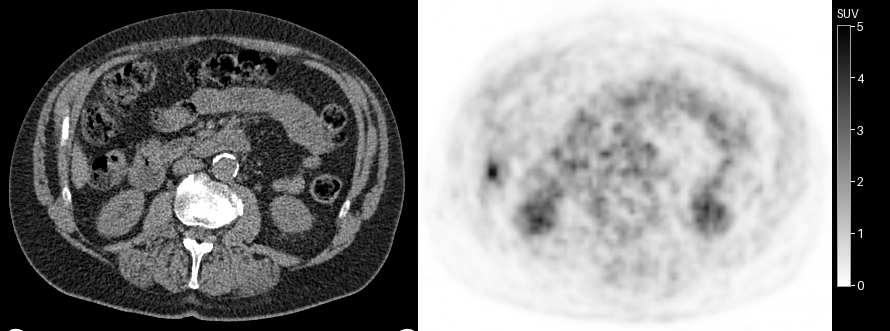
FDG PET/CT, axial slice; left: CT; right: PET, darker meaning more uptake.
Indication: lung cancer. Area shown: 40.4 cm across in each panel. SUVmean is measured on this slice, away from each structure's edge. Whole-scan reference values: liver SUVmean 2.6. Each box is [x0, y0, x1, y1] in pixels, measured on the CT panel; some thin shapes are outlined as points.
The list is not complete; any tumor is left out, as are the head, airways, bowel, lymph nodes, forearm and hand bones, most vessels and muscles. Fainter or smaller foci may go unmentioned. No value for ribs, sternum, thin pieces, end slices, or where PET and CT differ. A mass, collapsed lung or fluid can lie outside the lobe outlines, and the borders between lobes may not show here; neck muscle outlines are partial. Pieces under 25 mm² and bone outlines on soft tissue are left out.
Abdominal level.
Left kidney [270, 196, 311, 232]: SUVmean about 2.9, similar to the liver. Right kidney, [98, 190, 143, 235], SUVmean about 2.9, similar to the liver. Liver at [72, 145, 88, 187]. Pancreas [152, 136, 194, 160]: SUVmean about 1.6, below the liver. The aorta is at [212, 153, 237, 180], SUVmean about 2.1, below the liver. Inferior vena cava, [173, 158, 201, 174], SUVmean about 1.7, below the liver. Left deep back muscles, [202, 250, 274, 294], SUVmean about 0.9. The right deep back muscles are at [122, 245, 188, 288], SUVmean about 0.7. Left psoas, [232, 192, 258, 240], SUVmean about 0.9. Right psoas [144, 192, 171, 232]: SUVmean about 0.9. The vertebra is at [175, 184, 230, 227] and outline 186,239 198,245 212,245 211,251 204,252 198,262 195,276 197,288 189,286 193,256 184,244, SUVmean about 1.8. Right ribs at [62, 118, 68, 137] and [62, 187, 69, 200]. Left rib: [339, 201, 349, 215].
There is increased uptake at [71, 168, 77, 175] (peak SUV 4.6 in this picture).